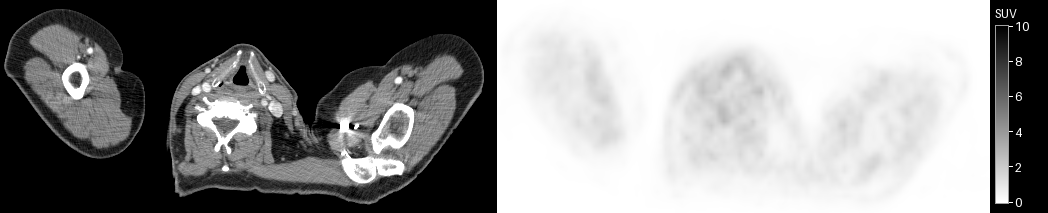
[18F]FDG PET/CT, axial slice; CT on the left, PET in inverted gray scale on the right.
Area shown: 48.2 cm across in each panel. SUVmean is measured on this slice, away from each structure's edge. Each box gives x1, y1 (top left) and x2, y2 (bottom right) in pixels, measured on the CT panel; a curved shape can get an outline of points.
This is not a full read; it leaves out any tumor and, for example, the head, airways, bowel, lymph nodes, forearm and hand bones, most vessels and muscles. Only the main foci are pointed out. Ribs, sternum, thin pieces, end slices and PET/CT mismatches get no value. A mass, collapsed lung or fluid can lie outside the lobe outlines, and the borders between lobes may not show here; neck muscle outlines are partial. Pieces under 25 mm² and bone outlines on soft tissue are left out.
Level of the middle cervical spine.
[{"structure": "left deep back muscles (part)", "location": "x1=234 y1=143 x2=250 y2=159"}, {"structure": "left clavicle", "location": "x1=339 y1=149 x2=376 y2=182", "uptake": "SUVmean 1.0"}, {"structure": "left humerus", "location": "x1=371 y1=103 x2=413 y2=155", "uptake": "SUVmean 0.8"}, {"structure": "right humerus", "location": "x1=63 y1=63 x2=88 y2=99", "uptake": "SUVmean 0.9"}, {"structure": "left scapula", "location": "x1=374 y1=153 x2=403 y2=176", "uptake": "SUVmean 0.9"}, {"structure": "cervical vertebra", "location": "outline 204,97 211,103 239,101 243,106 251,104 243,114 246,117 256,114 250,118 256,126 253,131 235,131 231,135 227,141 230,153 223,143 215,149 218,143 215,130 198,122 197,117 203,112 197,106 211,109", "uptake": "SUVmean 1.9"}]